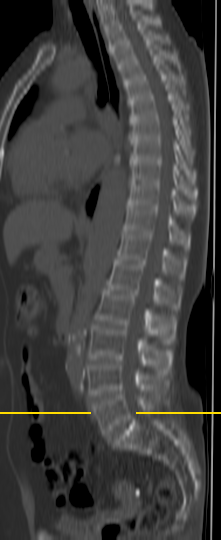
Sagittal CT along the spine; the yellow line, broken over the vertebra, marks the level of the next picture.
The slice is at L5.
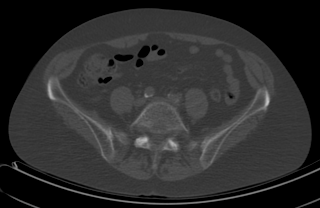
Transverse CT slice, bone window.
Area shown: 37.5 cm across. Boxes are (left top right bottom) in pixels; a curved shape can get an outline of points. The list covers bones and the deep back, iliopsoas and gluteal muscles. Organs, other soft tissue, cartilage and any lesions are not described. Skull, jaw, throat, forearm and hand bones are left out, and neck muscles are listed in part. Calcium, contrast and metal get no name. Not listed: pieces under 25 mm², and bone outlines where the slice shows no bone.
| Structure | Location |
|---|---|
| L5 vertebra | (132 102 185 132) and (158 140 176 151) and (138 139 149 148) |
| left ilium | outline 261,88 265,88 268,93 269,102 266,108 237,126 224,139 211,163 203,168 200,158 204,140 241,117 252,105 |
| right ilium | outline 51,77 57,79 63,94 77,109 109,128 114,150 110,160 102,156 87,124 68,106 48,96 47,85 |
| sacrum | (115 133 126 143) and (190 142 196 147) |
| left deep back muscles | (161 155 198 179) |
| right deep back muscles | (116 147 151 177) |
| left gluteus medius | outline 256,114 261,115 257,128 244,140 220,153 228,136 |
| right gluteus medius | outline 54,104 66,108 83,122 94,138 95,147 54,111 |
| left psoas | (185 90 206 118) |
| right psoas | (110 88 133 113) |
| right iliacus | (87 112 100 120) |